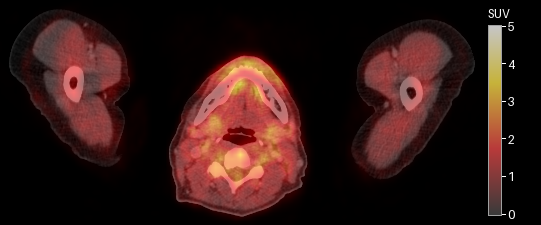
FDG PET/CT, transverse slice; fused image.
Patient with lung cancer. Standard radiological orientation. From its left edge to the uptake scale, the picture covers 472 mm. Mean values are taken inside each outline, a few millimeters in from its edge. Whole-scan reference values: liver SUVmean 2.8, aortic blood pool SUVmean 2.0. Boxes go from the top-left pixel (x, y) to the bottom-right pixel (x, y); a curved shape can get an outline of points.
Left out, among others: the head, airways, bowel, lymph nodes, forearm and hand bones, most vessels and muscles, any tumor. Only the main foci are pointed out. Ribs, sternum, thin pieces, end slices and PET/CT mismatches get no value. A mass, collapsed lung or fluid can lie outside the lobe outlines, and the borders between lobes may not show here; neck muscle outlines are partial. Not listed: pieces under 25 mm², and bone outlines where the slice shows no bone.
Level of the middle cervical spine.
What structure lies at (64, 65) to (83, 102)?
Right humerus, SUVmean 1.5.
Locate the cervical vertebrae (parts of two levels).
At (226, 148) to (248, 167) and (209, 163) to (223, 173) and (213, 168) to (262, 193).
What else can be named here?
Left humerus: (400, 75) to (421, 110); SUVmean 0.8